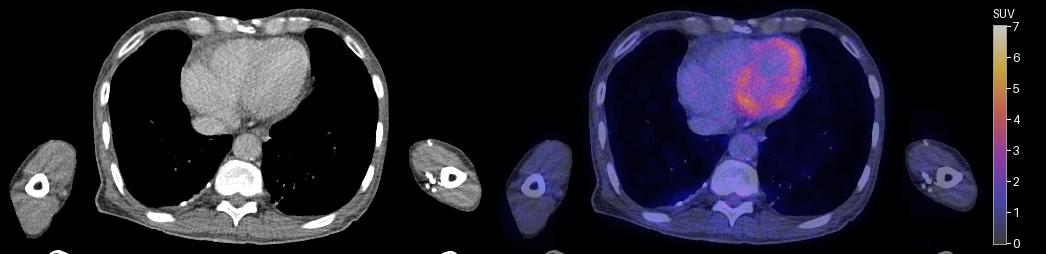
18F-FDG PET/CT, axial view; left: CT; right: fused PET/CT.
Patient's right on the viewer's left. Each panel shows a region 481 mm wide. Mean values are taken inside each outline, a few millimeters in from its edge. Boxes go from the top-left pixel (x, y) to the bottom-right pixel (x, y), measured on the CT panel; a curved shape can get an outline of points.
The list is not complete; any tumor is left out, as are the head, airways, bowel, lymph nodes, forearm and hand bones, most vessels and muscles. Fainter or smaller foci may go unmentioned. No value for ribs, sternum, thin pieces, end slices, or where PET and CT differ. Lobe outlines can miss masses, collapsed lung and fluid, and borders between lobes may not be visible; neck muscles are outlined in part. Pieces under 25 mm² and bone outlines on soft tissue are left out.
Chest.
| Structure | Location | Uptake |
|---|---|---|
| left lower lobe | (262, 71) to (376, 214) | SUVmean about 0.4 |
| right lower lobe | (110, 70) to (232, 207) | SUVmean about 0.4 |
| right middle lobe | (114, 30) to (190, 97) | SUVmean about 0.3 |
| left upper lobe | (305, 28) to (366, 84) | SUVmean about 0.4 |
| myocardium | outline (282, 39) (295, 39) (306, 45) (312, 61) (309, 83) (298, 103) (286, 114) (257, 117) (245, 107) (240, 93) (257, 59) | SUVmean about 2.9 |
| right atrium | (180, 65) to (235, 129) | SUVmean about 1.5 |
| left ventricle | (257, 45) to (302, 104) | SUVmean about 2.4 |
| right ventricle | (200, 38) to (281, 98) | SUVmean about 1.6 |
| aorta | (233, 133) to (261, 160) | SUVmean about 1.3 |
| inferior vena cava | (193, 118) to (224, 134) | - |
| left deep back muscles | (240, 216) to (293, 235) | SUVmean about 0.9 |
| right deep back muscles | (185, 213) to (230, 232) | SUVmean about 1.0 |
| left humerus | (441, 166) to (465, 188) | SUVmean about 0.5 |
| right humerus | (26, 173) to (48, 197) | SUVmean about 1.0 |
| sternum | (221, 19) to (254, 32) and (253, 21) to (259, 25) | - |
| vertebra | (216, 161) to (261, 195) and (217, 204) to (256, 223) | - |
| right ribs | (119, 33) to (141, 55) and (102, 84) to (109, 104) and (103, 124) to (109, 147) and (113, 165) to (122, 194) and (148, 213) to (173, 220) | - |
| left ribs | (347, 38) to (363, 57) and (373, 76) to (383, 97) and (376, 124) to (381, 146) and (362, 167) to (373, 190) and (303, 216) to (332, 227) | - |